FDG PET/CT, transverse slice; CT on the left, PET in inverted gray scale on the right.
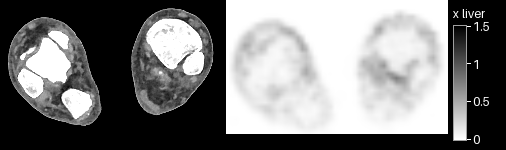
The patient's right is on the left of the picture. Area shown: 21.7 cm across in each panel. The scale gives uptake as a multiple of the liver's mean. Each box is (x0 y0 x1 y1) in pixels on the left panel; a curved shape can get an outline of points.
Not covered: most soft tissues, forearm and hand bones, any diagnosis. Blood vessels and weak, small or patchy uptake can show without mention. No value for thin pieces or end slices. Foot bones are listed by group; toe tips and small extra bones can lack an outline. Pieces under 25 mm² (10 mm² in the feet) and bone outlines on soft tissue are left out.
Ankle or foot level.
[{"structure": "left fibula", "location": "(183 51 205 75)", "uptake": "mean uptake 0.2 times the liver's"}, {"structure": "right fibula", "location": "(18 68 45 98)", "uptake": "mean uptake 0.1 times the liver's"}, {"structure": "left tibia", "location": "(147 17 201 67)", "uptake": "mean uptake 0.1 times the liver's"}, {"structure": "right tibia", "location": "(47 30 68 49) and (21 47 33 61)"}, {"structure": "right tarsal bones", "location": "(23 34 69 87) and (60 88 92 118)", "uptake": "mean uptake 0.1 times the liver's"}]